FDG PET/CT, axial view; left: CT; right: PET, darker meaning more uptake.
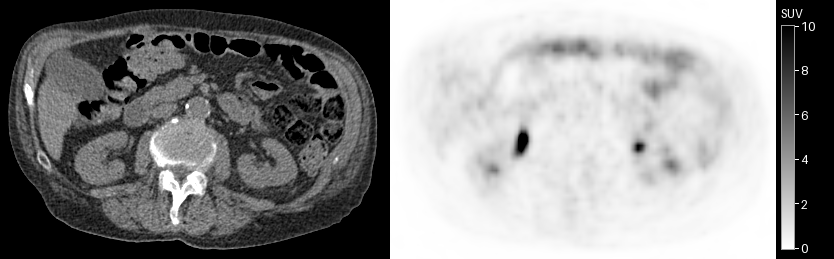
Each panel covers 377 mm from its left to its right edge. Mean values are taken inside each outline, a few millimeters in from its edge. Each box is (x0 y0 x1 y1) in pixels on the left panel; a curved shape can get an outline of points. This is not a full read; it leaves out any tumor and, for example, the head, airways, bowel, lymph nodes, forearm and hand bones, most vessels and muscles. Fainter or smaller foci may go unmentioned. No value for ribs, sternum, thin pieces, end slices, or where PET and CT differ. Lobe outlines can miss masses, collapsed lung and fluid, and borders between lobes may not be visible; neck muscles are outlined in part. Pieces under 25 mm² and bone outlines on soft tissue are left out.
Abdomen.
| Structure | Location | Uptake |
|---|---|---|
| gallbladder | (46 52 104 98) | SUVmean about 1.3 |
| left kidney | (237 138 296 186) | SUVmean about 2.4 |
| right kidney | (74 132 127 183) | SUVmean about 2.1 |
| liver | (37 75 82 158) | SUVmean about 1.2 |
| pancreas | (146 76 192 101) | SUVmean about 1.3 |
| aorta | (185 96 210 118) | SUVmean about 1.1 |
| inferior vena cava | (153 104 175 117) | SUVmean about 0.9 |
| left deep back muscles | (185 192 245 232) | SUVmean about 0.6 |
| right deep back muscles | (106 190 167 229) | SUVmean about 0.6 |
| left psoas | (217 138 229 177) | SUVmean about 0.8 |
| right psoas | (136 135 149 172) | SUVmean about 1.0 |
| vertebrae (parts of two levels) | (150 139 164 164) and (159 170 172 189) and (188 172 207 194) and outline 168,178 178,182 180,190 188,181 192,181 198,190 195,194 186,195 179,202 176,210 178,223 171,220 170,210 174,198 173,193 165,188 | SUVmean about 1.2 |
| right ribs | (25 84 32 103) and (37 150 48 168) | - |
Increased uptake in or close to the left kidney lies at (243 140 255 153) and (276 160 286 170); brightest of these: peak over SUV 10, where the scale ends. On PET there is increased uptake at (98 165 108 172) and (123 128 138 156), in or next to the right kidney (highest among them: peak over SUV 10, where the scale ends).
Further areas of uptake in the abdomen or pelvis: (153 41 205 56), (275 53 294 68) and (259 82 269 97); brightest of these: peak SUV 5.9 in this picture.